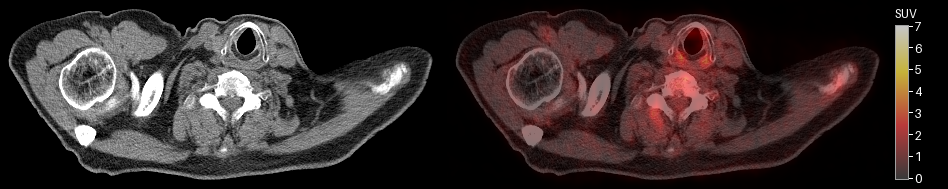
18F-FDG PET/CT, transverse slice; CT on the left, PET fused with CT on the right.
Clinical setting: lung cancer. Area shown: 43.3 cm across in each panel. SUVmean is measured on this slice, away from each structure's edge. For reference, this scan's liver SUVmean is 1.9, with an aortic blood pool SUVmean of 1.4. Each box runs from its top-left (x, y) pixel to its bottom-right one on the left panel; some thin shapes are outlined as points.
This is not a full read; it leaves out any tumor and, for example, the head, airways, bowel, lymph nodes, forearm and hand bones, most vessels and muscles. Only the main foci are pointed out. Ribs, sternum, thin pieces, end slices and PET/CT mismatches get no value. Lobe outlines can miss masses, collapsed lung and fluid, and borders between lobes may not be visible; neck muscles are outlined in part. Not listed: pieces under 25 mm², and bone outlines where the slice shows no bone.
The slice passes through the lower neck.
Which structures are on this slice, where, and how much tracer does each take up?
Anatomy and uptake:
- Left thyroid lobe: (269, 45) to (274, 55)
- Right thyroid lobe: (214, 37) to (223, 54)
- Left deep back muscles (part): (236, 112) to (267, 147); SUVmean about 1.1
- Right deep back muscles (part): (190, 109) to (218, 145); SUVmean about 1.2 outside the focus
- Left clavicle: (372, 68) to (401, 93)
- Right clavicle: (131, 72) to (162, 117); SUVmean about 0.7
- Right humerus: (59, 47) to (116, 109); SUVmean about 0.3
- Right scapula: (102, 73) to (141, 110) and (74, 125) to (95, 145); SUVmean about 0.7
- Vertebrae (parts of three levels): (227, 71) to (246, 79) and outline (222, 74) (247, 79) (251, 94) (262, 91) (270, 94) (260, 100) (257, 108) (245, 110) (233, 124) (225, 122) (215, 108) (205, 107) (202, 103) (217, 100) (230, 120) (233, 112) (244, 104) (245, 97) (216, 94) (212, 87) (201, 91) (193, 87) (215, 85) and (201, 94) to (217, 102) and (187, 97) to (193, 105); SUVmean about 2.0
There is a focus of increased uptake in the lower neck, near the midline, in front of the spine (peak SUV 3.4 in this picture), at (230, 53) to (236, 62). Focal uptake in the lower neck, left of the midline, in front of the spine, at (254, 56) to (262, 64): peak SUV 3.2 in this picture. Focal uptake at the edge of the right deep back muscles, at (205, 109) to (209, 116): peak SUV 2.8 in this picture.